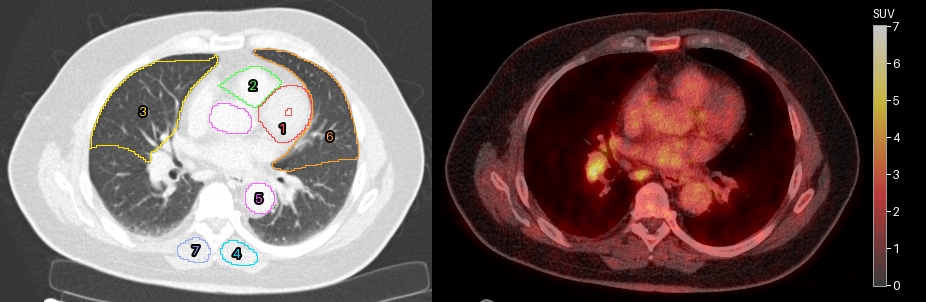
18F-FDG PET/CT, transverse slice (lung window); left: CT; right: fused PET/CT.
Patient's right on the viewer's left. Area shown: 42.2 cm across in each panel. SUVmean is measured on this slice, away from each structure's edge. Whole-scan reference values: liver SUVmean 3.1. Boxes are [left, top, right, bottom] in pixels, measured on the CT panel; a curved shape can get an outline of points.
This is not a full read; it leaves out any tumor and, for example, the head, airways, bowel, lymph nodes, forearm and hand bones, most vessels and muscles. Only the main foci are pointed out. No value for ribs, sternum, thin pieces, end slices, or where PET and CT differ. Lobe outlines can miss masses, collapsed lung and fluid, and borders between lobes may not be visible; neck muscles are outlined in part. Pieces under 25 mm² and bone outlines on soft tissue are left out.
The slice passes through the chest.
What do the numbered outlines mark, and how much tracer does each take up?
1: myocardium, SUVmean 2.0, below the liver
2: right ventricle, SUVmean 2.2, below the liver
3: right middle lobe, SUVmean 0.7, well below the liver
4: left deep back muscles, SUVmean 1.4
5: aorta, SUVmean 2.9, similar to the liver
6: left upper lobe, SUVmean 0.4, well below the liver
7: right deep back muscles, SUVmean 1.3
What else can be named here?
Left lower lobe: [249, 160, 356, 245]; SUVmean 1.0, well below the liver
Right lower lobe: [89, 146, 202, 236]; SUVmean 0.9, well below the liver
Right upper lobe: [158, 54, 213, 60]
Left atrium: [205, 138, 268, 168]; SUVmean 3.1, similar to the liver
Right atrium: [186, 88, 211, 127]; SUVmean 2.4, below the liver
Left scapula: [358, 189, 376, 212]
Right scapula: outline 58,172 70,184 78,210 84,217 92,221 92,225 80,217 70,193 58,184 55,178
Sternum: [209, 36, 244, 50]
Vertebrae (parts of two levels): [198, 183, 233, 217] and [198, 223, 210, 231] and [223, 223, 231, 230] and outline 197,226 201,226 212,235 221,235 223,232 232,229 233,231 214,250 206,237 195,230
Right ribs: outline 132,65 134,67 111,89 97,111 93,125 88,130 89,117 101,92 118,74 and [80, 174, 93, 207] and [189, 212, 199, 230] and outline 103,218 125,232 128,241 134,245 125,244 112,236 101,221
Left ribs: [317, 61, 327, 68] and [352, 106, 364, 141] and [352, 165, 364, 199] and outline 236,212 241,226 250,235 261,243 278,248 304,245 334,226 334,230 325,241 304,253 294,256 275,254 255,246 236,230 232,222
Focal uptake in the chest, right of the midline, next to the right lower lobe, at [153, 160, 167, 177]: peak SUV 6.2 in this picture.